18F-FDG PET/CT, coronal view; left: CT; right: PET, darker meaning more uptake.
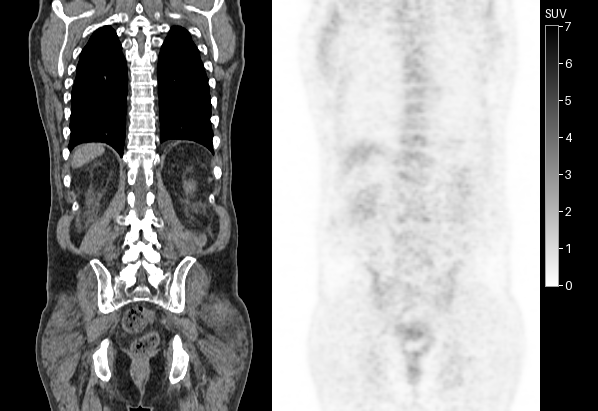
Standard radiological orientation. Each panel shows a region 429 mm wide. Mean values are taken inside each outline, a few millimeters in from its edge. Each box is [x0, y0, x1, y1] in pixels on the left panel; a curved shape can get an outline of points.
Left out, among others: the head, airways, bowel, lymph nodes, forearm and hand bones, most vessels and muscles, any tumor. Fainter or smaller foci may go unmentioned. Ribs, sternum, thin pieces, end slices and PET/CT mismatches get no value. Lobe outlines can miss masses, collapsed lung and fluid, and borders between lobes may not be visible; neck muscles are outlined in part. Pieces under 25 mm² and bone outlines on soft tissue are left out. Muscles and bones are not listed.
The plane lies in the back part of the trunk.
Left kidney at [184, 182, 193, 189]. The right kidney is at [87, 199, 91, 202]. Liver [71, 143, 103, 166]: SUVmean about 1.7. The left lower lobe is at [157, 36, 211, 151], SUVmean about 0.5. The right lower lobe is at [69, 54, 126, 155], SUVmean about 0.4. Left upper lobe at [167, 26, 188, 37]. The right upper lobe is at [78, 26, 120, 67], SUVmean about 0.4.